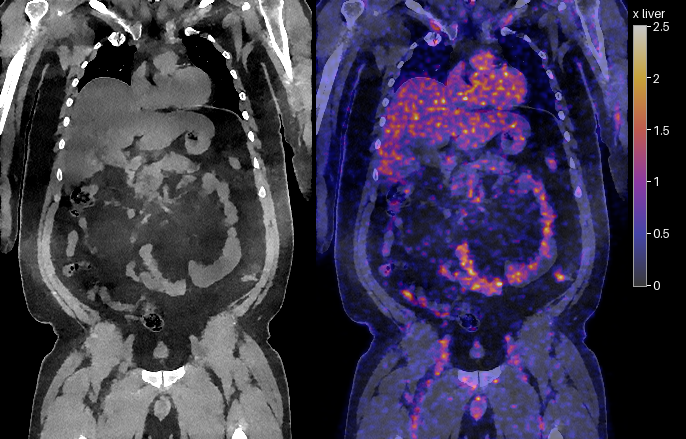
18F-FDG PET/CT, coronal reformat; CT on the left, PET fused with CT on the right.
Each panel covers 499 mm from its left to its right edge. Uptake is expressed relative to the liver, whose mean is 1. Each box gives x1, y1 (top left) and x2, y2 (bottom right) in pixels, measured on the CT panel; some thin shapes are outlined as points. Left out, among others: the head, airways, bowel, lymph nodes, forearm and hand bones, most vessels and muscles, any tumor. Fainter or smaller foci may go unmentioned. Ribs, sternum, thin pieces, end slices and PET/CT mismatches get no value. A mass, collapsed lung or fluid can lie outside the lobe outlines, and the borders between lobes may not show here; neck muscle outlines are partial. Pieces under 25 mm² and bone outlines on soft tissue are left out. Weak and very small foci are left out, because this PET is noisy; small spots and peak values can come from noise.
The plane lies in the middle of the trunk.
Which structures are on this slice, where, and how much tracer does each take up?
Structures:
- Gallbladder: x1=98 y1=146 x2=121 y2=164; about 0.2 x liver
- Liver: x1=75 y1=76 x2=199 y2=179; mean uptake on this slice 1.0 times the whole liver's mean
- Lower lobe of the left lung: x1=232 y1=108 x2=242 y2=115
- Middle lobe of the right lung: x1=77 y1=58 x2=129 y2=89; about 0.3 x liver
- Upper lobe of the left lung: x1=182 y1=34 x2=238 y2=108; about 0.2 x liver
- Upper lobe of the right lung: x1=95 y1=41 x2=134 y2=68; about 0.3 x liver
- Pancreas: outline 171,151 185,156 197,168 192,172 187,172 186,170 175,172 174,169 158,168 154,173 156,179 153,185 153,198 147,200 145,194 140,195 133,188 138,173 143,165 150,165; about 0.6 x liver
- Stomach with its contents: x1=184 y1=115 x2=213 y2=153; about 0.8 x liver; within 1 cm of its outline or inside it: peak above the display maximum of 2.5 x liver
- Heart muscle: x1=165 y1=65 x2=211 y2=108; about 1.1 x liver
- Right atrium: x1=130 y1=66 x2=156 y2=108; about 1.0 x liver
- Left ventricle: x1=175 y1=71 x2=204 y2=103; about 1.2 x liver
- Right ventricle: x1=153 y1=84 x2=172 y2=107; about 1.1 x liver
- Left external iliac artery: x1=190 y1=335 x2=196 y2=343
- Right external iliac artery: x1=124 y1=334 x2=133 y2=347
- Left external iliac or femoral vein: x1=191 y1=344 x2=201 y2=364; about 0.8 x liver
- Right external iliac or femoral vein: x1=120 y1=346 x2=132 y2=372
- Portal or splenic vein: x1=155 y1=169 x2=162 y2=177 and x1=138 y1=131 x2=142 y2=134
- Right ventricular outflow tract where it becomes the main pulmonary artery: x1=155 y1=51 x2=175 y2=74; about 1.4 x liver
- Left iliopsoas muscle: x1=200 y1=310 x2=234 y2=393; about 0.2 x liver
- Right iliopsoas muscle: x1=91 y1=324 x2=125 y2=392; about 0.3 x liver
- Left pubis: x1=163 y1=368 x2=184 y2=385; about 0.5 x liver
- Right pubis: x1=141 y1=370 x2=160 y2=387; about 0.7 x liver
- Left clavicle: x1=200 y1=0 x2=211 y2=7
- Right clavicle: outline 90,0 99,0 108,11 111,11 115,15 96,9 91,5 and x1=117 y1=19 x2=129 y2=29 and x1=133 y1=33 x2=137 y2=37
- Left femur: x1=232 y1=426 x2=247 y2=438; about 0.1 x liver
- Right femur: x1=79 y1=435 x2=86 y2=438
- Left humerus: x1=258 y1=0 x2=291 y2=78; about 0.4 x liver
- Right humerus: outline 24,40 27,41 27,44 22,65 20,66 20,72 17,75 8,110 0,130 0,94 6,69 and x1=25 y1=0 x2=47 y2=30; about 0.3 x liver
- Left scapula: x1=243 y1=1 x2=249 y2=8
- Right ribs: x1=108 y1=33 x2=123 y2=45 and x1=94 y1=43 x2=99 y2=48 and x1=82 y1=61 x2=86 y2=67 and x1=72 y1=79 x2=78 y2=85 and x1=66 y1=99 x2=71 y2=105 and x1=63 y1=118 x2=68 y2=125 and x1=59 y1=139 x2=64 y2=148 and x1=56 y1=168 x2=61 y2=179
- Left ribs: x1=185 y1=28 x2=199 y2=35 and x1=208 y1=35 x2=213 y2=40 and x1=222 y1=51 x2=229 y2=58 and x1=230 y1=70 x2=235 y2=78 and x1=239 y1=93 x2=243 y2=99 and x1=242 y1=111 x2=248 y2=118 and x1=249 y1=131 x2=252 y2=140 and x1=254 y1=156 x2=258 y2=167 and x1=259 y1=186 x2=264 y2=197
Further areas of uptake in the abdomen or pelvis: x1=153 y1=269 x2=157 y2=273; up to 2.4 x liver.